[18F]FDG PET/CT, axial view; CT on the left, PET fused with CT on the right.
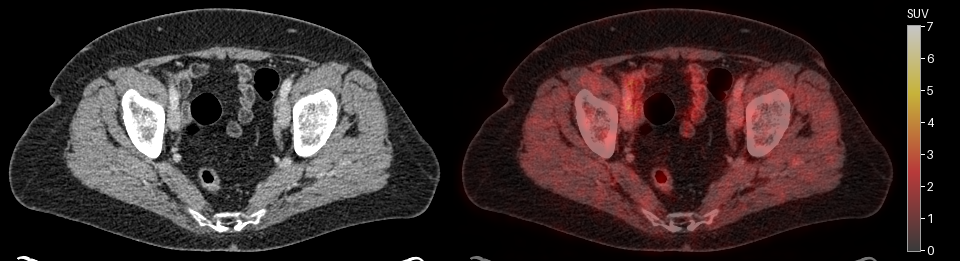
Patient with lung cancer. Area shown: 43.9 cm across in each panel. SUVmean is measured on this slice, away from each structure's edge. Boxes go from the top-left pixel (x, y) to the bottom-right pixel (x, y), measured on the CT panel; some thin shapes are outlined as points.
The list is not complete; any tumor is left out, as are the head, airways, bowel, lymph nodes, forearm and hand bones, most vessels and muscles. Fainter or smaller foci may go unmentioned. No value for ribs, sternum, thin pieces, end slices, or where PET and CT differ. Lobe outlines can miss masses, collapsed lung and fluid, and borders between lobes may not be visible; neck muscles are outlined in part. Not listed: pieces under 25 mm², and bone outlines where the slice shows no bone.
Pelvic level.
Anatomy and uptake:
- Left external iliac or femoral artery: (280, 78) to (292, 96)
- Right external iliac or femoral artery: (169, 84) to (178, 108)
- Left external iliac or femoral vein: (274, 97) to (288, 126); SUVmean 1.8
- Right iliac vein: (169, 107) to (181, 129)
- Left gluteus maximus: outline (382, 155) (387, 155) (387, 163) (384, 179) (379, 185) (320, 203) (279, 222) (266, 220) (269, 209) (313, 181) (356, 161); SUVmean 1.1
- Right gluteus maximus: outline (74, 150) (105, 169) (161, 190) (187, 212) (192, 225) (187, 228) (177, 225) (153, 209) (126, 202) (83, 182) (69, 162) (69, 155); SUVmean 1.1
- Left gluteus medius: outline (357, 89) (369, 89) (378, 101) (384, 126) (385, 154) (334, 165) (311, 174) (311, 167) (320, 158) (359, 128) (354, 99); SUVmean 1.3
- Right gluteus medius: outline (86, 95) (95, 97) (98, 122) (107, 139) (123, 157) (147, 169) (148, 176) (140, 176) (122, 165) (99, 165) (74, 149) (72, 121); SUVmean 1.2
- Left gluteus minimus: outline (346, 87) (350, 89) (352, 100) (352, 122) (344, 136) (332, 148) (325, 149) (342, 114) (343, 90); SUVmean 1.1
- Right gluteus minimus: outline (105, 90) (111, 93) (119, 126) (136, 151) (120, 145) (103, 122) (100, 98); SUVmean 1.2
- Left iliopsoas: (293, 66) to (339, 97); SUVmean 1.4
- Right iliopsoas: (117, 69) to (167, 105); SUVmean 1.5
- Left ilium and acetabulum: (293, 89) to (336, 156); SUVmean 1.2
- Right ilium: (122, 89) to (164, 157); SUVmean 1.4
- Sacrum: (189, 209) to (264, 231); SUVmean 0.8